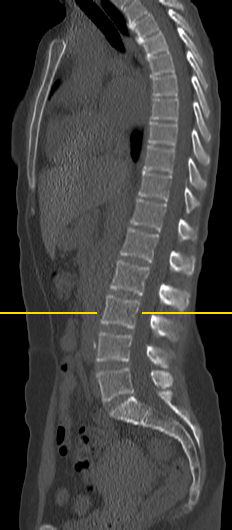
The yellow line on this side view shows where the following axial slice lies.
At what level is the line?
Level: L3.
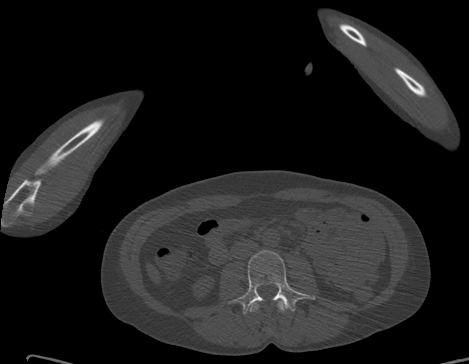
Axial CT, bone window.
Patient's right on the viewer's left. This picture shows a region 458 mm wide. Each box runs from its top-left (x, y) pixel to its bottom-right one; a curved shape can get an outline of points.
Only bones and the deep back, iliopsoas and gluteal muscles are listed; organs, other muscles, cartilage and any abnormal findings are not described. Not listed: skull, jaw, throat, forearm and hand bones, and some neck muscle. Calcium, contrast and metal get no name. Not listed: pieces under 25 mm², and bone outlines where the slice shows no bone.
Anatomy:
Part of L2: (251, 304) to (257, 310) and (278, 302) to (283, 309)
L3 vertebra: outline (261, 250) (279, 254) (288, 286) (314, 298) (298, 298) (292, 310) (284, 306) (282, 298) (272, 300) (280, 289) (277, 284) (263, 283) (256, 287) (257, 295) (263, 300) (255, 300) (247, 312) (243, 312) (242, 304) (229, 303) (248, 292) (248, 262)
Left deep back muscles: (278, 302) to (342, 343)
Right deep back muscles: (198, 310) to (265, 346)
Left psoas: (288, 254) to (316, 290)
Right psoas: (220, 262) to (243, 298)